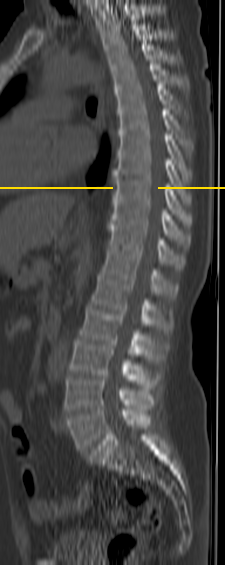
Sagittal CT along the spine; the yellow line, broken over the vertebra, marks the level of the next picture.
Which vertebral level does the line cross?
The line crosses the T9 vertebral body.
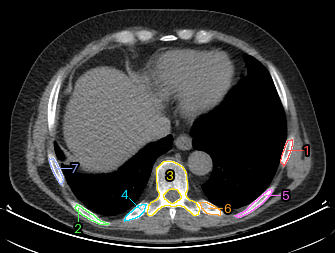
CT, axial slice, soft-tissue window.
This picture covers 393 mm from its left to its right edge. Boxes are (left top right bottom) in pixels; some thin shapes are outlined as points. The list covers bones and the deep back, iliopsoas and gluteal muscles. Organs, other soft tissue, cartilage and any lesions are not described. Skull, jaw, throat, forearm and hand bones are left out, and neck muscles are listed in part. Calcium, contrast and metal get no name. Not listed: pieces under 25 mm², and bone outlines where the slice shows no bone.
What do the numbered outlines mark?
1: left 7th rib
2: right 8th rib
3: T9 vertebra
4: right 9th rib
5: left 8th rib
6: left 9th rib
7: right 7th rib
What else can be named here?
Part of T8: (170 209 174 217)
Left 6th rib: (272 70 286 107)
Right 6th rib: (48 82 58 128)
Sternum: (162 35 175 40)
Left deep back muscles: (176 210 216 228)
Right deep back muscles: (135 210 168 230)